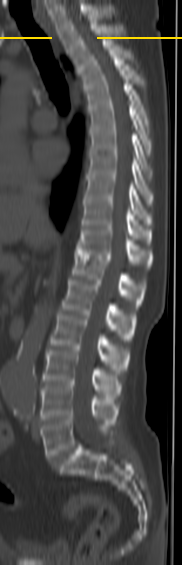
The yellow line on this side view shows where the following axial slice lies.
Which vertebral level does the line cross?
The line crosses the T2 vertebral body.
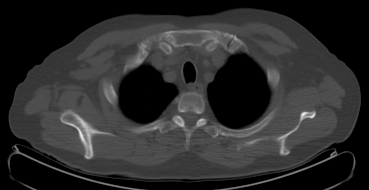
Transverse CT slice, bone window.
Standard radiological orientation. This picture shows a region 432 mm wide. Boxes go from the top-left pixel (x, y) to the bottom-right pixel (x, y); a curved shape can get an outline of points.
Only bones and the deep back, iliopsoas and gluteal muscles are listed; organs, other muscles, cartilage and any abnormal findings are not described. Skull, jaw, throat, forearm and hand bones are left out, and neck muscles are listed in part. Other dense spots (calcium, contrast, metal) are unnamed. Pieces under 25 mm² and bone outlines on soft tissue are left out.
Anatomy:
T2 vertebra: (178, 93) to (203, 113) and (179, 124) to (191, 147)
Part of T3: (160, 116) to (183, 132) and (205, 126) to (217, 137) and (197, 119) to (205, 124)
Left 1st rib: (227, 35) to (246, 52)
Left 2nd rib: (267, 69) to (278, 86)
Left 3rd rib: outline (272, 112) (264, 126) (246, 136) (224, 135) (216, 132) (211, 123) (213, 121) (230, 130) (242, 130) (256, 125)
Right 1st rib: outline (144, 42) (147, 47) (147, 54) (138, 66) (124, 72) (126, 64) (137, 55) (139, 46)
Right 2nd rib: (104, 83) to (116, 105)
Right 3rd rib: (132, 121) to (161, 132)
Sternum: (162, 29) to (213, 47)
Left clavicle: (205, 41) to (217, 50)
Right clavicle: (157, 41) to (172, 53)
Left scapula: outline (303, 111) (314, 111) (315, 114) (312, 118) (303, 119) (288, 136) (287, 154) (280, 152) (276, 140) (265, 139) (247, 144) (261, 137) (280, 135) (289, 131) (296, 125)
Right scapula: outline (64, 109) (74, 110) (100, 132) (106, 133) (96, 134) (92, 138) (93, 154) (90, 158) (84, 155) (78, 131) (60, 120) (60, 113)
Left deep back muscles: (192, 131) to (217, 151)
Right deep back muscles: (157, 129) to (183, 151)